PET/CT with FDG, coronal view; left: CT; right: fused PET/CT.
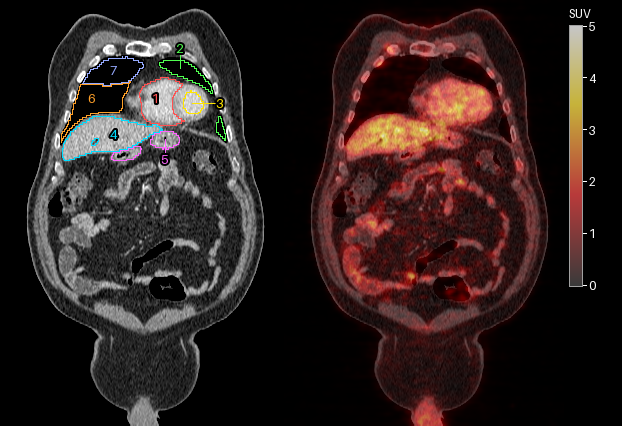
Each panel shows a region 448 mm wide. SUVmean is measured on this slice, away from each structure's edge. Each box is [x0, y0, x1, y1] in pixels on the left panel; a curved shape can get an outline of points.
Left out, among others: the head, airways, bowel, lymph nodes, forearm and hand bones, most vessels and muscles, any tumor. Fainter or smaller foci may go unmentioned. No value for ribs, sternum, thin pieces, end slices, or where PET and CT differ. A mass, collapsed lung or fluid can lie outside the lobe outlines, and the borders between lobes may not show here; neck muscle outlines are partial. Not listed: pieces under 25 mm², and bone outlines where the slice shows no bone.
The plane lies in the front part of the trunk.
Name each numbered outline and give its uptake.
1: right ventricle, SUVmean about 2.1
2: left upper lobe, SUVmean about 0.2
3: left ventricle, SUVmean about 2.2
4: liver, SUVmean about 2.7
5: stomach, SUVmean about 1.6
6: right middle lobe, SUVmean about 0.4
7: right upper lobe, SUVmean about 0.3
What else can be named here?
Myocardium: [173, 84, 208, 121]; SUVmean about 2.4
Sternum: [126, 41, 151, 55]
Right ribs: [103, 45, 108, 52] and [89, 56, 99, 65] and [77, 71, 85, 82] and [70, 90, 75, 100] and [64, 111, 69, 123] and [54, 133, 58, 147]
Left ribs: [182, 53, 195, 61] and [202, 68, 209, 78] and [213, 83, 217, 95] and [218, 101, 224, 112] and [226, 126, 231, 142] and [232, 158, 238, 168]